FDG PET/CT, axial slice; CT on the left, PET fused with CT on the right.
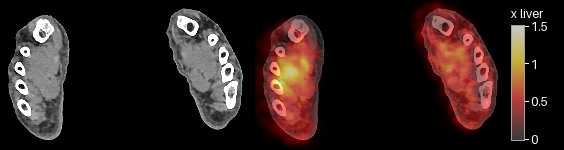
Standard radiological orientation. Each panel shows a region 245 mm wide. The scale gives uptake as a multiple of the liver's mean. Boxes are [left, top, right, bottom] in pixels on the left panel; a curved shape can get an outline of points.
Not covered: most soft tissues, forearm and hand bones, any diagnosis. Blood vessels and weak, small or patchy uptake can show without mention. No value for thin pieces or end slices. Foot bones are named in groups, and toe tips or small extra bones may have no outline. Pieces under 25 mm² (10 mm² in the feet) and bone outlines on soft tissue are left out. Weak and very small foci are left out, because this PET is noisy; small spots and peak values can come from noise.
The slice passes through the ankles or feet.
The left metatarsal bones are at [209, 34, 237, 108] and [177, 16, 199, 34], mean uptake 0.3 times the liver's. The right metatarsal bones are at [15, 62, 31, 117] and [32, 19, 53, 42] and [20, 46, 30, 56], mean uptake 0.4 times the liver's.
Focal uptake in the right ankle or foot, next to the right metatarsal bones, at [18, 56, 53, 94]: peak uptake 1.4 times the liver's mean. A blood vessel, other physiologic uptake, inflammation or a lesion can look like this.